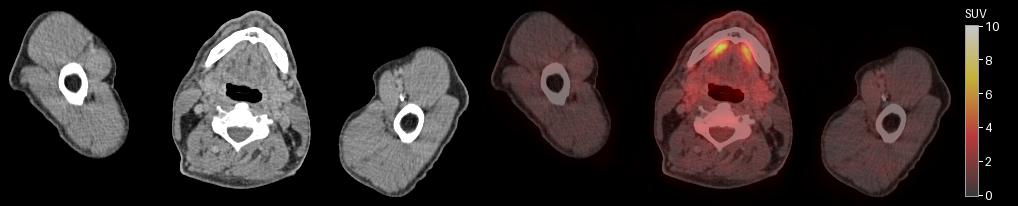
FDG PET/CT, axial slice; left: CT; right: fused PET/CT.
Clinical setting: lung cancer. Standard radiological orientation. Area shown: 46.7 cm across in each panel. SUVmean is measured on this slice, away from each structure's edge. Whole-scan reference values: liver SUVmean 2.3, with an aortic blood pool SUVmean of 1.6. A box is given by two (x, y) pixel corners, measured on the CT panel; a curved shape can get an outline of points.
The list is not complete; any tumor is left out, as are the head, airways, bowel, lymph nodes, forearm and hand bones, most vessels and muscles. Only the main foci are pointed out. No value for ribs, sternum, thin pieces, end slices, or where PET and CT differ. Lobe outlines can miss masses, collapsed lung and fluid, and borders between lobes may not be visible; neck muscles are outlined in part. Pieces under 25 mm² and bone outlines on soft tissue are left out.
Level of the middle cervical spine.
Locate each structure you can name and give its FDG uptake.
[{"structure": "left humerus", "location": "(394, 103)-(423, 143)", "uptake": "SUVmean 0.5"}, {"structure": "right humerus", "location": "(59, 62)-(87, 105)", "uptake": "SUVmean 0.5"}, {"structure": "cervical vertebrae (parts of two levels)", "location": "(236, 103)-(246, 107) and (213, 108)-(272, 150)", "uptake": "SUVmean 2.4"}]
A focus of increased uptake lies at the level of the middle of the neck, over 4 cm in front of the spine, near the midline, at (225, 39)-(248, 59); peak SUV 8.1 in this picture. A focus of increased uptake lies at the level of the middle of the neck, over 4 cm in front of the spine, at (256, 42)-(271, 66); peak SUV 6.6 in this picture.